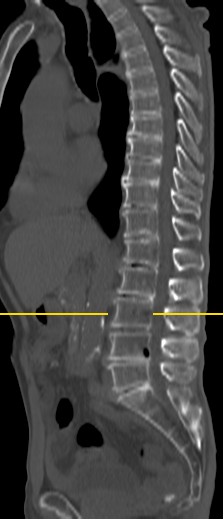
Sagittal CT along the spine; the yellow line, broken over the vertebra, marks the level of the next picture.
Level: L3.
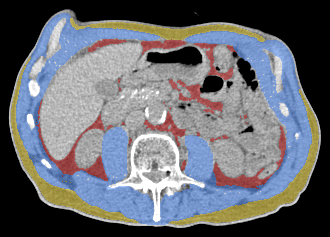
CT, axial slice, soft-tissue window, with three tissues tinted.
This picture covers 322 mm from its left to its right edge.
Tissue areas on this L3 slice:
Yellow: subcutaneous fat, 51 cm²
Red: visceral fat, 35 cm²
Blue: skeletal muscle, 163 cm²